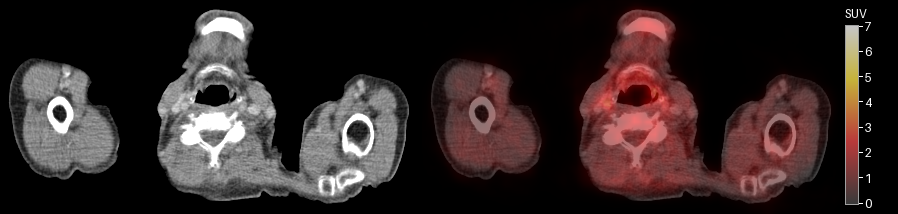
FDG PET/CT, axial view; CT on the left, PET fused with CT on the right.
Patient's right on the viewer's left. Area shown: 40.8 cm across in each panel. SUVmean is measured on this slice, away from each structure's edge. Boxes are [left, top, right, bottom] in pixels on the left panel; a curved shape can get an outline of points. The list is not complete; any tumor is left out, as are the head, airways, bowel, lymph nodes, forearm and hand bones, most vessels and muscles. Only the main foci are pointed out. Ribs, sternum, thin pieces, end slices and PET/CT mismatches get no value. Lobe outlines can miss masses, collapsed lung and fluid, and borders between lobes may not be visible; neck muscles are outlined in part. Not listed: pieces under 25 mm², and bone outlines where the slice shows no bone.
Level of the middle cervical spine.
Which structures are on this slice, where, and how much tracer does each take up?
On this slice:
Left deep back muscles (part): [223, 154, 242, 173]; SUVmean 1.2
Right deep back muscles (part): [187, 163, 197, 172]
Left clavicle: [318, 177, 335, 193]
Left humerus: [342, 113, 373, 157]; SUVmean 1.0
Right humerus: [48, 96, 72, 134]; SUVmean 0.5
Left scapula: [336, 168, 363, 188]; SUVmean 0.9
Cervical vertebrae (parts of two levels): [183, 113, 236, 142] and [235, 122, 241, 127] and outline 234,128 241,128 242,135 236,141 226,140 215,159 207,149 200,145 198,139 192,136 192,134 196,134 207,145 214,148; SUVmean 2.1
A focus of increased uptake lies at the level of the middle of the neck, left of the midline, in front of the spine, at [229, 88, 237, 97]; peak SUV 2.9 in this picture.